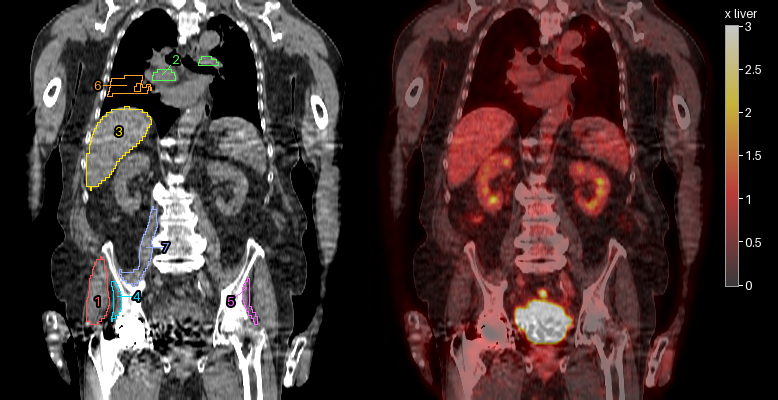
FDG PET/CT, coronal reformat; left: CT; right: fused PET/CT.
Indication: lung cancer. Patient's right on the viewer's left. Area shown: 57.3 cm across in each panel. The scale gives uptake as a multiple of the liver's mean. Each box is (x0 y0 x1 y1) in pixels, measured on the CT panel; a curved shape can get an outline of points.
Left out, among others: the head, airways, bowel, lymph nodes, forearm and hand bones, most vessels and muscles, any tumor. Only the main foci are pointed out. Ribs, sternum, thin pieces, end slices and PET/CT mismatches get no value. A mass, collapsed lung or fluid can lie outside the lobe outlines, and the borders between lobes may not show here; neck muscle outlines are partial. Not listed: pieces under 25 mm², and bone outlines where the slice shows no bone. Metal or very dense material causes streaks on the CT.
The plane lies in the middle of the trunk.
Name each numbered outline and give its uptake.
1: right gluteus medius, mean uptake 0.3 times the liver's
2: pulmonary artery, mean uptake 0.7 times the liver's
3: liver, mean uptake on this slice 1.0 times the whole liver's mean
4: right gluteus minimus
5: left gluteus minimus
6: right middle lobe, mean uptake 0.3 times the liver's
7: right iliopsoas, mean uptake 0.4 times the liver's
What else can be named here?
Left kidney: (206 162 248 215); mean uptake 1.2 times the liver's
Right kidney: (113 153 149 211); mean uptake 1.2 times the liver's
Left lower lobe: (210 87 260 127); mean uptake 0.3 times the liver's
Right lower lobe: outline 113,94 159,94 159,102 163,106 169,106 170,109 178,109 178,115 160,136 156,119 150,115 149,111 146,111 145,108 140,108 139,105 114,105 113,108 108,108 107,111 103,111 102,115 100,115 104,100 106,97 112,97; mean uptake 0.3 times the liver's
Left upper lobe: (210 25 256 93) and (207 16 230 30); mean uptake 0.2 times the liver's
Right upper lobe: (112 9 176 77); mean uptake 0.2 times the liver's
Spleen: (209 119 265 174); mean uptake 0.8 times the liver's
Stomach: (212 131 218 136)
Left atrium: (165 81 198 105); mean uptake 0.8 times the liver's
Aorta: (177 106 202 152) and (199 31 219 49); mean uptake 0.7 times the liver's
Left iliac vein: (199 272 212 299)
Left gluteus medius: (252 256 274 321); mean uptake 0.3 times the liver's
Left iliopsoas: outline 195,200 200,203 205,218 216,234 220,271 225,272 226,269 234,269 239,259 245,256 244,268 233,283 224,287 224,290 221,290 209,268 206,252 207,237 198,230 198,212 194,208; mean uptake 0.3 times the liver's
Left ilium and acetabulum: outline 247,241 255,241 257,246 263,250 264,255 263,258 261,255 256,256 247,272 242,287 241,305 244,306 246,318 233,318 232,321 224,324 221,331 224,343 217,343 214,346 213,334 217,312 220,308 221,294 225,287 228,287 239,277 244,268 247,258; mean uptake 0.4 times the liver's
Left inferior pubic (ischiopubic) ramus: (197 356 206 371)
Right hip bone: outline 108,241 112,244 112,258 119,277 126,284 131,284 132,287 138,287 139,284 142,284 140,308 148,325 148,333 152,344 151,349 150,346 135,346 135,334 132,330 116,330 116,319 119,312 122,311 122,294 109,268 105,253 102,252 102,247; mean uptake 0.6 times the liver's
Right inferior pubic (ischiopubic) ramus: (161 356 170 371)
Sacrum: (159 262 199 271); mean uptake 0.6 times the liver's
Left femur: (221 312 265 399); mean uptake 0.3 times the liver's
Right femur: (89 325 137 399); mean uptake 0.5 times the liver's
Left humerus: (311 94 327 130); mean uptake 0.2 times the liver's
Right humerus: (43 78 60 105); mean uptake 0.2 times the liver's
Left scapula: outline 266,3 279,3 278,8 271,11 268,16 273,33 281,34 280,40 275,40 274,43 269,25 265,24 262,18 257,18 256,15 248,15 248,12 258,12 258,15 262,16 and (236 3 246 11)
Right scapula: outline 105,0 112,0 113,5 120,6 120,8 116,8 115,11 112,12 112,15 109,16 102,33 101,30 97,30 95,25 103,25 107,18 108,6 and (134 0 138 2)
Vertebrae (parts of 7 levels): (166 0 184 5) and (195 0 213 8) and (179 12 197 30) and (180 31 194 40) and (168 181 178 183) and (164 187 186 196) and (161 200 192 218) and (157 222 197 240) and (158 244 204 258); mean uptake 0.7 times the liver's
Right ribs: (168 9 176 18) and (132 12 141 18) and (118 31 123 36) and (111 47 116 55) and (107 62 111 68) and (104 75 108 80) and (100 91 104 99) and (95 109 99 118) and (86 131 89 143) and (81 159 85 168) and (83 191 86 196)
Left ribs: (204 12 216 18) and (237 22 247 30) and (250 44 256 52) and (256 62 260 68) and (258 72 262 80) and (257 84 261 93) and (258 100 262 111) and (261 119 264 130) and (268 144 271 155) and (268 172 272 180)
Increased uptake in or close to the left kidney lies at (236 181 238 183); peak uptake 2.1 times the liver's mean. On PET there is increased uptake at (130 197 133 202), in or next to the right kidney (peak uptake 2.4 times the liver's mean).
Further areas of uptake in the abdomen or pelvis: (153 300 209 343) and (178 291 183 296); brightest of these: peak above 3 times the liver's mean, the top of the scale.